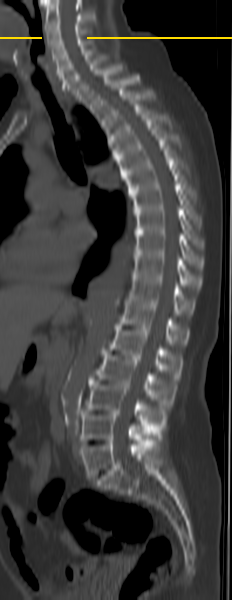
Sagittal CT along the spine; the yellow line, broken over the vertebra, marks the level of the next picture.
The line crosses the C3 vertebral body.
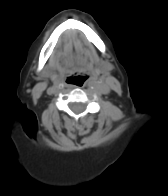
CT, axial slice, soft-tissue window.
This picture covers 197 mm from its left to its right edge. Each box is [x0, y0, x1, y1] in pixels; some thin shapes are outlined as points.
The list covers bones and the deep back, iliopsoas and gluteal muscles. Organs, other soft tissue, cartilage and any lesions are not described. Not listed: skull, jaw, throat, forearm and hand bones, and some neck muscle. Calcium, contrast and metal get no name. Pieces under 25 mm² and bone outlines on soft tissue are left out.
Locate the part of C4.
At [88, 103, 98, 109].
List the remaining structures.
C3 vertebra: outline 77,88 84,92 86,99 68,101 67,107 75,115 83,113 88,106 93,106 97,110 89,111 76,119 60,109 57,103 60,94 65,95